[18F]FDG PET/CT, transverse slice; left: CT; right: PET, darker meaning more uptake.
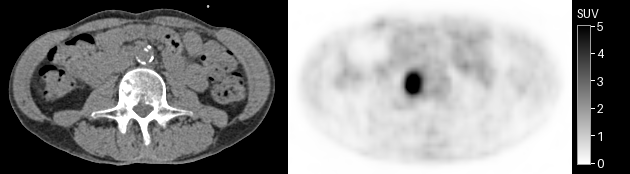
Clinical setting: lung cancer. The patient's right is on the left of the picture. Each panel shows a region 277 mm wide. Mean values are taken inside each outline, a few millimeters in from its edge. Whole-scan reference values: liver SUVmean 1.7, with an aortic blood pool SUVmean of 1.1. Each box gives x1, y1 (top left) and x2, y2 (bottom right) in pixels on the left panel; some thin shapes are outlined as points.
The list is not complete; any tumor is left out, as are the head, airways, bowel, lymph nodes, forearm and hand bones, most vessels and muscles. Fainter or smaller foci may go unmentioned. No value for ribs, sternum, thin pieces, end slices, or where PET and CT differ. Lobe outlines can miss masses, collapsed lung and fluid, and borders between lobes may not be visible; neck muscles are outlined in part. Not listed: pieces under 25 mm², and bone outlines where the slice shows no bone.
Abdomen.
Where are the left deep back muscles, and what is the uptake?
At x1=152 y1=119 x2=210 y2=159; SUVmean 0.5.
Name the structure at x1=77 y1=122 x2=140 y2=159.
Right deep back muscles, SUVmean 0.6.
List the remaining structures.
Inferior vena cava: x1=120 y1=59 x2=131 y2=67
Vertebra: outline 136,68 155,71 165,84 166,104 189,113 169,118 165,126 155,118 147,121 146,144 141,125 135,118 126,121 123,132 114,118 92,115 96,111 111,110 119,103 121,82 129,71; SUVmean 1.3 away from the focus
Left psoas: x1=168 y1=72 x2=197 y2=107; SUVmean 0.5
Right psoas: x1=86 y1=79 x2=114 y2=108; SUVmean 0.8
Aorta: x1=135 y1=48 x2=151 y2=62
Focal uptake at the edge of the spine, at x1=117 y1=73 x2=132 y2=93: peak above SUV 5, the top of the scale. At the edge of a vertebra, degenerative change or muscle can take up FDG; infection, inflammation or a tumor can look the same.